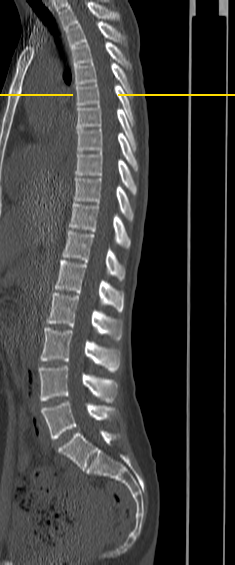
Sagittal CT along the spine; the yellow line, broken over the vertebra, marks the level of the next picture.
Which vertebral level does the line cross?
Level: T6.
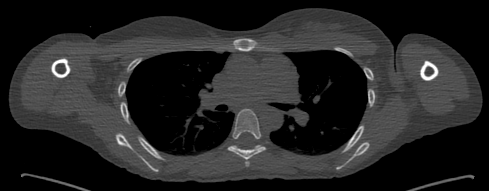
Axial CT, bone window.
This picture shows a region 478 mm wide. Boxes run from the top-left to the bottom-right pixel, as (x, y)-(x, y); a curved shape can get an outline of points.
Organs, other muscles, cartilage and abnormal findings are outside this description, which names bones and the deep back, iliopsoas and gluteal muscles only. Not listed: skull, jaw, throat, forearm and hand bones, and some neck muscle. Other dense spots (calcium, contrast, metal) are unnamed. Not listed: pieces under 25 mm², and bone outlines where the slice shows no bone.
On this slice:
- T6 vertebra: (232, 110)-(260, 138) and (227, 147)-(265, 159)
- Left 3rd rib: (333, 46)-(351, 55)
- Left 4th rib: (364, 66)-(372, 79)
- Left 5th rib: (369, 88)-(374, 105)
- Left 6th rib: (343, 125)-(363, 152)
- Right 3rd rib: (127, 57)-(142, 70)
- Right 4th rib: (118, 82)-(125, 96)
- Right 5th rib: (121, 102)-(128, 122)
- Right 6th rib: (138, 136)-(163, 159)
- Sternum: (232, 38)-(257, 51)
- Left humerus: (420, 60)-(438, 80)
- Right humerus: (51, 58)-(70, 78)
- Left scapula: (337, 142)-(369, 169)
- Right scapula: (115, 133)-(157, 171)
- Left deep back muscles: (252, 153)-(285, 169)
- Right deep back muscles: (212, 153)-(242, 169)